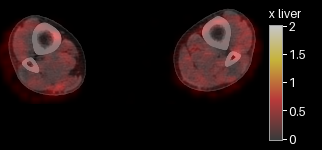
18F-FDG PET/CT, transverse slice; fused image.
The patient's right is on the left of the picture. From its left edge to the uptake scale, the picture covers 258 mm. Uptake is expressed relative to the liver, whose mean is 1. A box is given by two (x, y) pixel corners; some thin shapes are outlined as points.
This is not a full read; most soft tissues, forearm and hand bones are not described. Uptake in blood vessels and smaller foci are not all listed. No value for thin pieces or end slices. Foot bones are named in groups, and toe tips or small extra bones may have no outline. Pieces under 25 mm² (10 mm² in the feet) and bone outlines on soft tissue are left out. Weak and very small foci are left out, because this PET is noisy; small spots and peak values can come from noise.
The slice passes through the lower legs.
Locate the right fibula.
At (22, 57)-(38, 72).
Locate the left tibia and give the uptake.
At (202, 16)-(230, 50); mean uptake 0.2 times the liver's.
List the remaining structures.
Left fibula: (225, 51)-(240, 66)
Right tibia: (32, 22)-(61, 54); mean uptake 0.2 times the liver's